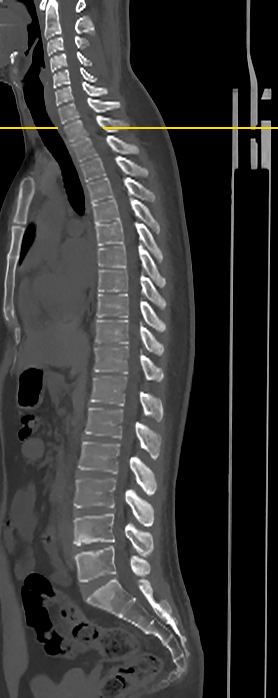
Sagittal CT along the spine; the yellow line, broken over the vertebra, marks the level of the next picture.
The slice is at T1.
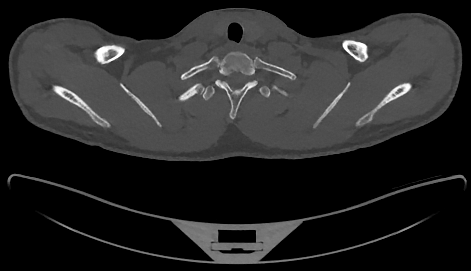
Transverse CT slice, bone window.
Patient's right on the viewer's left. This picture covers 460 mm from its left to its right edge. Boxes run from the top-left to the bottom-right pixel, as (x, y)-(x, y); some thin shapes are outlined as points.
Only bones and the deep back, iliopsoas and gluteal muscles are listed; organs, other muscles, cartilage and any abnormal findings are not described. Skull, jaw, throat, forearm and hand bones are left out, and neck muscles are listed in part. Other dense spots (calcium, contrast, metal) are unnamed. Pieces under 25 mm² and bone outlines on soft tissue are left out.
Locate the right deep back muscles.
At (201, 93)-(228, 124).
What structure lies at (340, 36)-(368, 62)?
Left clavicle.
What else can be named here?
Right 1st rib: (181, 58)-(218, 80)
Right 2nd rib: (179, 82)-(204, 100)
Left scapula: outline (399, 84) (407, 84) (408, 88) (404, 94) (375, 109) (364, 125) (352, 128) (352, 122) (368, 112) (392, 87) and (314, 84)-(350, 128)
Left 1st rib: outline (256, 58) (290, 71) (295, 76) (294, 80) (258, 67)
Left 2nd rib: (273, 84)-(287, 95)
Left deep back muscles: (241, 93)-(271, 124)
Part of T2: (202, 86)-(216, 100) and (256, 86)-(270, 98) and (216, 79)-(225, 85)
Right clavicle: (96, 43)-(127, 63)
T1 vertebra: (219, 52)-(253, 75) and outline (246, 84) (248, 86) (255, 84) (255, 86) (242, 96) (235, 115) (231, 115) (230, 98) (219, 86) (227, 86) (231, 92) (239, 93)
Right scapula: outline (58, 89) (72, 90) (86, 99) (97, 113) (112, 122) (116, 131) (102, 126) (80, 106) (62, 97) and (117, 84)-(161, 126) and (79, 52)-(100, 69)